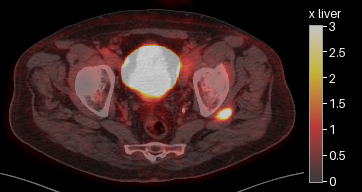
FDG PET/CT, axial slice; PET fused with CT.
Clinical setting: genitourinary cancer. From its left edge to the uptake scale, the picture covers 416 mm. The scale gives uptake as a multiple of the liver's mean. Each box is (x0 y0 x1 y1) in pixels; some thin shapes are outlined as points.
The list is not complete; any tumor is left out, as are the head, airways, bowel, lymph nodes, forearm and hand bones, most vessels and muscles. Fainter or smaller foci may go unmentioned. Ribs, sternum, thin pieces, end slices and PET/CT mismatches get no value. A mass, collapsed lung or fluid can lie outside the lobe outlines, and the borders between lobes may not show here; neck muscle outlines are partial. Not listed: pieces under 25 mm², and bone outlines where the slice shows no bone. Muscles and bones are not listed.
The slice passes through the pelvis.
Bladder, (129 41 170 99), peak above the display maximum of 3 x liver. The left external iliac or femoral artery is at (190 47 201 66). Right external iliac or femoral artery at (100 48 109 55). Left external iliac or femoral vein, (177 53 190 84), about 1.1 x liver. Right external iliac or femoral vein, (109 52 121 68), about 0.7 x liver.
Increased uptake in or close to the bladder lies at (121 46 180 96); peak above the display maximum of 3 x liver.
There is a focus of increased uptake at the edge of the left gluteus medius (peak above the display maximum of 3 x liver), at (217 108 231 118).